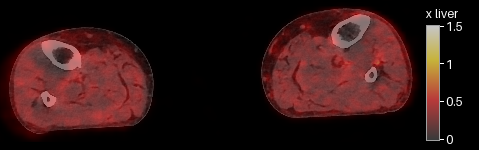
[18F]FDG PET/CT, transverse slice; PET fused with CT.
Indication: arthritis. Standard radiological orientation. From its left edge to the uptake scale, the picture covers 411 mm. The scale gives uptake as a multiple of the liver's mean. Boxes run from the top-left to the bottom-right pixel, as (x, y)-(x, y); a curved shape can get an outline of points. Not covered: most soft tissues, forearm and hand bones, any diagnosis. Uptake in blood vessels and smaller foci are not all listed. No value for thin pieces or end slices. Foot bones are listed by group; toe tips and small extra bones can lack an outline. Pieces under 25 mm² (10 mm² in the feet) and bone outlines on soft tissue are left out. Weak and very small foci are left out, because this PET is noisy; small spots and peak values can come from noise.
Lower legs.
The left fibula is at (365, 66)-(376, 82). Right fibula at (41, 91)-(55, 106). Left tibia, (331, 14)-(370, 48), mean uptake 0.1 times the liver's. The right tibia is at (41, 40)-(81, 70), mean uptake 0.2 times the liver's.